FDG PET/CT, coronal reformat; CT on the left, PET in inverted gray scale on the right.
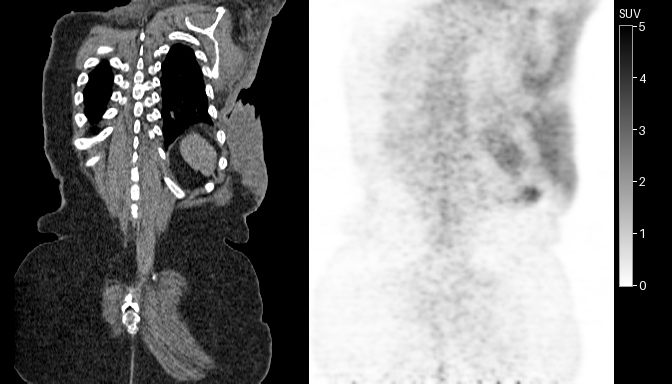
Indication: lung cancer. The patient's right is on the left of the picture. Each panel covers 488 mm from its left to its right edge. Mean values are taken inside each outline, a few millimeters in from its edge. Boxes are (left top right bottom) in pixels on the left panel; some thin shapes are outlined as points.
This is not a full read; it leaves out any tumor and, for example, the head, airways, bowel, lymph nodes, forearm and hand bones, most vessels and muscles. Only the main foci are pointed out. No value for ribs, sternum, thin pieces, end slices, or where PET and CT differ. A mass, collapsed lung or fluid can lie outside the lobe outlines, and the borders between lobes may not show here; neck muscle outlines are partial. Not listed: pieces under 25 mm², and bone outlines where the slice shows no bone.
The plane lies in the back part of the trunk.
The lower lobe of the left lung is at (160 54 211 145), mean SUV 1.0. The lower lobe of the right lung is at (84 62 111 119), mean SUV 0.8. Upper lobe of the left lung at (169 45 196 65). Spleen, (180 133 216 175), mean SUV 2.2. Left paraspinal muscles (139 120 170 265) and (143 24 161 68) and (137 279 147 301): mean SUV 1.0. The right paraspinal muscles are at (96 90 132 220) and (120 34 138 81) and (117 287 123 297), mean SUV 1.1. The left gluteus maximus is at (145 273 196 376), mean SUV 0.6. The right gluteus maximus is at (104 309 116 331). The sacrum and coccyx are at (122 292 142 332), mean SUV 0.6. Left scapula: outline 218,7 222,7 223,12 212,32 217,45 217,76 213,78 211,69 216,57 215,43 210,36 189,29 186,21 203,30 208,28 217,18. Vertebrae (parts of 12 levels) (140 34 144 40) and (140 47 142 55) and (155 51 158 55) and (137 60 142 68) and (122 64 126 70) and (149 66 156 74) and (134 71 142 83) and (120 81 126 89) and (132 81 154 100) and (119 97 125 104) and (145 97 154 106) and (134 103 141 115) and (147 114 154 121) and (134 120 139 132) and (149 131 153 138) and (133 137 137 147) and (132 152 136 160) and (131 167 138 181) and (131 184 138 198) and (131 204 136 216): mean SUV 1.4. Right ribs: (98 47 109 53) and (84 58 97 68) and (109 58 122 68) and (77 73 87 85) and (113 75 122 83) and (75 92 83 104) and (110 92 120 100) and (102 109 116 117) and (76 114 86 125) and outline 106,127 111,127 111,130 104,138 99,139 89,147 79,147 77,145 77,139 95,137 and (88 157 95 164). Left ribs: (170 32 197 44) and (159 45 169 53) and (194 51 205 61) and (154 62 159 70) and (202 67 209 78) and (152 77 159 85) and (206 84 212 98) and (151 92 158 102) and (208 105 215 117) and (153 109 159 117) and (153 126 160 134) and (217 131 223 143) and (159 148 164 158) and (218 157 225 168) and (166 178 182 196) and (204 182 212 190).